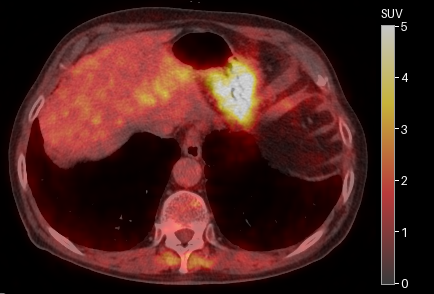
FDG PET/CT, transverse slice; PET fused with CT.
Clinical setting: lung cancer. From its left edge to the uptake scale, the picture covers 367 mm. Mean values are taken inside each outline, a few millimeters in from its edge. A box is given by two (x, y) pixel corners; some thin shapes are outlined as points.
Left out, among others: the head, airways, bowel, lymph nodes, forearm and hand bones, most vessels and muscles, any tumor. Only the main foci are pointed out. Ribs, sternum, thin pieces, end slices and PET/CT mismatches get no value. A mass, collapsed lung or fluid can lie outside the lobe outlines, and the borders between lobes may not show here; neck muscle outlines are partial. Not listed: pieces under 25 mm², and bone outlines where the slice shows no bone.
Lower chest and upper abdomen.
On this slice:
- Liver: (40, 29)-(214, 159); mean SUV 1.8
- Lower lobe of the left lung: (203, 129)-(340, 249); mean SUV 0.3, well below the liver
- Lower lobe of the right lung: (26, 120)-(179, 249); mean SUV 0.3, well below the liver
- Stomach with its contents: (169, 29)-(262, 123); mean SUV 2.6; within 1 cm of its outline or inside it: peak above the display maximum of SUV 5
- Aorta: (172, 158)-(200, 185); mean SUV 1.3, below the liver
- IVC: (147, 126)-(170, 136)
- Left paraspinal muscles: (189, 252)-(251, 271); mean SUV 1.7
- Right paraspinal muscles: (124, 250)-(179, 269); mean SUV 1.7
- Vertebrae (parts of two levels): (161, 190)-(208, 243) and outline (169, 244) (176, 244) (181, 247) (199, 244) (200, 248) (192, 249) (186, 258) (185, 271) (180, 269) (180, 255); mean SUV 1.5
- Right ribs: (29, 96)-(43, 122) and (18, 155)-(26, 189) and (154, 225)-(162, 242) and (50, 229)-(82, 254)
- Left ribs: (317, 75)-(328, 86) and (340, 120)-(351, 146) and (343, 170)-(353, 202) and (206, 227)-(215, 242) and (286, 232)-(320, 257)